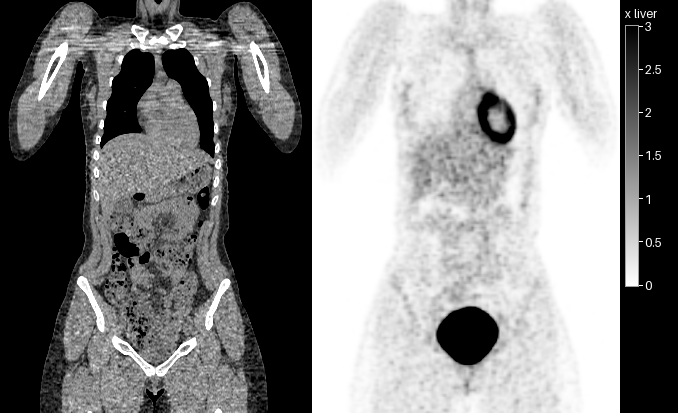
18F-FDG PET/CT, coronal view; CT on the left, PET in inverted gray scale on the right.
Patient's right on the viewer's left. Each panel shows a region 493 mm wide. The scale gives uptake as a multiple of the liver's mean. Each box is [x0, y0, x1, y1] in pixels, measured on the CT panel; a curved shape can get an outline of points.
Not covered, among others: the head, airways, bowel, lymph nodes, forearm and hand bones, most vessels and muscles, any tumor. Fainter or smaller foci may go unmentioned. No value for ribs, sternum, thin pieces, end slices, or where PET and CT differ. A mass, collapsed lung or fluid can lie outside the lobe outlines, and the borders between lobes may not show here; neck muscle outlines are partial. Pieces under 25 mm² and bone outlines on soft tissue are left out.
The plane lies in the front part of the trunk.
Structures:
- Urinary bladder: [139, 340, 176, 362]; peak above 3 times the liver's mean, the top of the scale
- Gallbladder: [114, 198, 132, 214]; mean uptake 0.3 times the liver's
- Liver: [98, 135, 207, 220]; mean uptake on this slice 1.0 times the whole liver's mean
- Left lower lobe: [203, 145, 213, 156]
- Right lower lobe: outline 123,129 140,132 117,135 106,141 100,147 104,130
- Right middle lobe: [103, 89, 143, 131]; mean uptake 0.3 times the liver's
- Left upper lobe: [162, 50, 213, 147]; mean uptake 0.5 times the liver's
- Right upper lobe: [112, 50, 153, 90]; mean uptake 0.2 times the liver's
- Pancreas: [161, 189, 169, 194]
- Stomach: [169, 164, 211, 197]; mean uptake 0.3 times the liver's
- Myocardium: outline 173,103 188,105 195,113 199,138 191,148 182,148 174,143 166,128 166,110 168,105; above 3 times the liver's mean, the top of the scale
- Right atrium: [137, 88, 154, 118]; mean uptake 0.8 times the liver's
- Left ventricle: [174, 110, 195, 145]; mean uptake 2.2 times the liver's
- Right ventricle: [145, 86, 182, 144]; mean uptake 1.3 times the liver's
- Aorta: [156, 70, 158, 75]
- Left external iliac artery: [186, 315, 191, 324]
- Right external iliac artery: [119, 312, 122, 320]
- Left external iliac or femoral vein: [183, 322, 190, 334]
- Right external iliac or femoral vein: [120, 321, 124, 331]
- Pulmonary artery: [166, 79, 179, 90]; mean uptake 0.8 times the liver's
- Left gluteus medius: [221, 294, 240, 339]; mean uptake 0.3 times the liver's
- Right gluteus medius: [64, 296, 81, 346]; mean uptake 0.4 times the liver's
- Left gluteus minimus: [214, 297, 228, 343]; mean uptake 0.3 times the liver's
- Right gluteus minimus: [81, 291, 93, 330]; mean uptake 0.4 times the liver's
- Left iliopsoas: [190, 290, 217, 375]; mean uptake 0.4 times the liver's
- Right iliopsoas: [94, 291, 119, 334] and [90, 353, 106, 377]; mean uptake 0.4 times the liver's
- Left pubic bone: outline 192,337 195,338 195,346 187,353 178,356 165,374 159,377 155,371 157,366 167,362 184,341; mean uptake 1.0 times the liver's
- Left ilium: outline 225,278 229,281 228,288 219,297 212,313 212,324 207,330 205,326 206,315 216,298 221,281; mean uptake 0.7 times the liver's
- Right acetabulum and pubic bone: outline 112,337 118,337 125,341 127,346 143,362 151,365 153,374 145,374 132,356 115,348 112,345; mean uptake 0.8 times the liver's
- Right ilium: outline 79,277 85,277 99,308 103,319 103,329 101,331 98,329 95,310 86,293 77,283; mean uptake 0.7 times the liver's
- Left clavicle: [166, 25, 181, 40]; mean uptake 0.6 times the liver's
- Right clavicle: [131, 25, 147, 41]; mean uptake 0.7 times the liver's
- Left femur: [214, 407, 221, 412]
- Right femur: [87, 410, 91, 412]
- Left humerus: [250, 41, 268, 93]; mean uptake 0.3 times the liver's
- Right humerus: outline 64,41 66,41 66,53 63,61 45,93 38,100 40,86 48,63 54,51; mean uptake 0.3 times the liver's
- Sternum: [142, 37, 173, 49]
- Right ribs: [119, 56, 122, 63] and [110, 78, 111, 85] and [102, 101, 105, 109] and [100, 120, 102, 128] and [96, 136, 99, 143] and [94, 151, 97, 159] and [94, 168, 97, 176] and [94, 190, 97, 200]
- Left ribs: [194, 57, 197, 63] and [207, 78, 210, 85] and [213, 101, 215, 109] and [214, 123, 216, 132] and [214, 144, 218, 151] and [215, 160, 219, 167] and [213, 177, 218, 186] and [211, 196, 217, 204]
Increased uptake in or close to the urinary bladder lies at [124, 306, 185, 364]; peak above 3 times the liver's mean, the top of the scale. The bladder's uptake reaches beyond its CT outline.